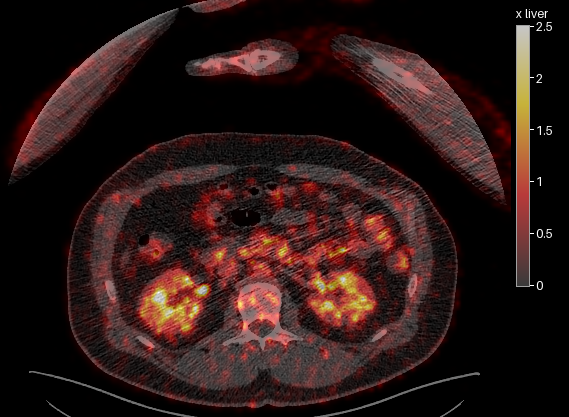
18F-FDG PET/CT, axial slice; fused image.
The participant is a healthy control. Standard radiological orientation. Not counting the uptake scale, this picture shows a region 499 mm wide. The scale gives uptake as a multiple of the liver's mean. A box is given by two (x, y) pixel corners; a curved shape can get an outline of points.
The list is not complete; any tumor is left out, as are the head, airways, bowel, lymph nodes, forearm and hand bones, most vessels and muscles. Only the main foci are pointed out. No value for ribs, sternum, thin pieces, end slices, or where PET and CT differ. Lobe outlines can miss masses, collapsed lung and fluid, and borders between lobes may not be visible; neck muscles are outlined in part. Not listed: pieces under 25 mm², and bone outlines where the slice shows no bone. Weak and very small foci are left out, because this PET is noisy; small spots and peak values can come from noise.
Abdomen.
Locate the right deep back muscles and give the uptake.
At (180, 345)-(258, 386); mean uptake 0.1 times the liver's.
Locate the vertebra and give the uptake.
At (223, 282)-(301, 347); mean uptake 0.7 times the liver's.
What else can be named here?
Right kidney: (137, 269)-(202, 334); mean uptake 1.4 times the liver's
Right ribs: (106, 280)-(115, 299) and (137, 336)-(153, 347)
Left ribs: (408, 274)-(416, 296) and (371, 330)-(386, 341)
Right psoas: (225, 300)-(238, 327)
Aorta: (254, 263)-(271, 280); mean uptake 0.9 times the liver's
Liver: (117, 243)-(133, 272)
Left deep back muscles: (268, 341)-(350, 384); mean uptake 0.1 times the liver's
Pancreas: (215, 235)-(253, 260); mean uptake 0.4 times the liver's
Left psoas: (285, 297)-(295, 324)
Inferior vena cava: (218, 263)-(240, 277)
Left kidney: (307, 269)-(376, 324); mean uptake 1.3 times the liver's
Increased uptake in or close to the left kidney lies at (316, 281)-(324, 290), (325, 302)-(331, 308) and (340, 276)-(345, 283); brightest of these: peak over 2.5 x liver, where the scale ends. On PET there is increased uptake at (153, 290)-(165, 308), (165, 309)-(173, 316) and (197, 286)-(206, 294), in or next to the right kidney (highest among them: peak over 2.5 x liver, where the scale ends).